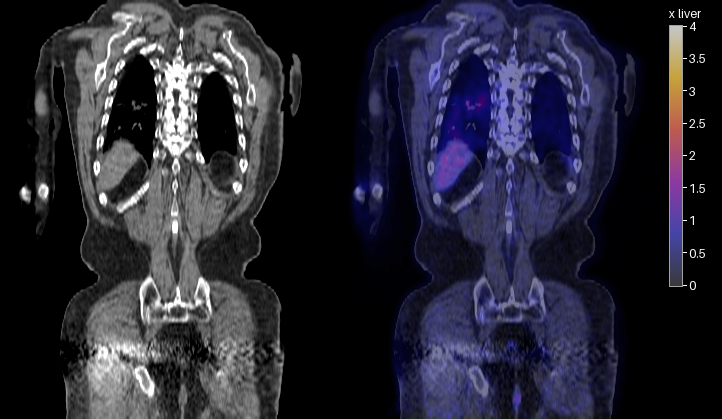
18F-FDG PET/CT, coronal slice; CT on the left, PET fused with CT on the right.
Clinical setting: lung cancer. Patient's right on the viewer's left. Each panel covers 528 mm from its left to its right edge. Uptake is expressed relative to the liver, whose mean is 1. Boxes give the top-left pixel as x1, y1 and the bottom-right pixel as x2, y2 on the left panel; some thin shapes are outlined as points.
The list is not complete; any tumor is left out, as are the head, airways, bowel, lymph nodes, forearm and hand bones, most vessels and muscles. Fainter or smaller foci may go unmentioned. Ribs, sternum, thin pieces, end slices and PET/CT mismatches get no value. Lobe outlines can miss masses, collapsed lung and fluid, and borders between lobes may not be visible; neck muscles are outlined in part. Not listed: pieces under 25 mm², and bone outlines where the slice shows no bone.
The plane lies in the back part of the trunk.
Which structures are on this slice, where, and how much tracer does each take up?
| Structure | Location | Uptake |
|---|---|---|
| liver | x1=100 y1=144 x2=138 y2=190 | mean uptake on this slice 1.1 times the whole liver's mean |
| left lower lobe | x1=198 y1=72 x2=235 y2=158 | mean uptake 0.5 times the liver's |
| right lower lobe | x1=106 y1=63 x2=155 y2=165 | mean uptake 0.5 times the liver's |
| right upper lobe | x1=139 y1=56 x2=146 y2=65 | - |
| left deep back muscles | x1=180 y1=163 x2=219 y2=302 and x1=183 y1=34 x2=201 y2=62 | mean uptake 0.3 times the liver's |
| right deep back muscles | x1=128 y1=163 x2=174 y2=302 and x1=156 y1=31 x2=176 y2=62 | mean uptake 0.3 times the liver's |
| left gluteus maximus | x1=205 y1=285 x2=254 y2=418 | mean uptake 0.3 times the liver's |
| right gluteus maximus | x1=88 y1=278 x2=138 y2=349 and x1=91 y1=366 x2=132 y2=418 | mean uptake 0.4 times the liver's |
| left ilium | x1=194 y1=278 x2=210 y2=312 | mean uptake 0.4 times the liver's |
| left ischium | x1=217 y1=372 x2=221 y2=377 | - |
| right ilium | x1=140 y1=275 x2=160 y2=318 | mean uptake 0.4 times the liver's |
| right hip bone | x1=134 y1=366 x2=154 y2=396 | mean uptake 0.3 times the liver's |
| sacrum | x1=147 y1=291 x2=207 y2=324 | mean uptake 0.3 times the liver's |
| right humerus | x1=39 y1=184 x2=47 y2=196 | - |
| left scapula | outline 229,31 231,46 245,59 248,80 250,84 253,84 255,96 252,105 248,105 246,99 248,81 244,63 241,58 238,58 232,52 230,44 225,37 225,34 228,34 | - |
| right scapula | outline 119,16 137,16 138,21 133,21 125,33 122,34 122,37 116,37 115,40 111,41 110,52 105,66 105,77 99,87 96,87 95,72 98,63 104,63 107,58 109,41 113,34 119,34 120,31 125,30 124,22 120,21 | mean uptake 0.6 times the liver's |
| vertebrae (parts of 12 levels) | x1=180 y1=28 x2=182 y2=40 and x1=177 y1=47 x2=182 y2=55 and x1=158 y1=47 x2=163 y2=52 and x1=172 y1=56 x2=183 y2=68 and x1=160 y1=63 x2=196 y2=80 and x1=161 y1=78 x2=173 y2=93 and x1=177 y1=81 x2=193 y2=96 and x1=163 y1=94 x2=173 y2=108 and x1=179 y1=94 x2=190 y2=115 and x1=162 y1=113 x2=190 y2=133 and x1=161 y1=134 x2=190 y2=155 and x1=160 y1=150 x2=165 y2=158 and x1=186 y1=153 x2=193 y2=162 and x1=172 y1=159 x2=179 y2=174 and x1=172 y1=178 x2=176 y2=193 and x1=171 y1=197 x2=177 y2=215 and x1=172 y1=222 x2=176 y2=230 | mean uptake 0.7 times the liver's |
| right ribs | x1=124 y1=38 x2=144 y2=52 and x1=141 y1=44 x2=154 y2=52 and x1=150 y1=59 x2=159 y2=68 and x1=115 y1=63 x2=123 y2=74 and x1=155 y1=75 x2=160 y2=83 and x1=109 y1=81 x2=116 y2=93 and x1=158 y1=94 x2=162 y2=99 and x1=105 y1=97 x2=111 y2=108 and x1=157 y1=109 x2=162 y2=118 and x1=101 y1=116 x2=107 y2=127 and x1=155 y1=125 x2=160 y2=137 and x1=97 y1=138 x2=102 y2=149 and x1=153 y1=150 x2=157 y2=158 and x1=94 y1=163 x2=98 y2=174 and outline 146,181 148,181 148,187 143,191 139,199 133,202 132,205 128,205 127,208 124,208 123,212 119,212 117,206 119,206 120,203 126,203 134,194 137,194 and x1=100 y1=194 x2=105 y2=205 | - |
| left ribs | x1=214 y1=53 x2=231 y2=68 and x1=199 y1=66 x2=213 y2=71 and x1=225 y1=75 x2=237 y2=90 and x1=194 y1=75 x2=200 y2=87 and x1=234 y1=94 x2=241 y2=105 and x1=191 y1=94 x2=196 y2=102 and x1=191 y1=109 x2=196 y2=118 and x1=236 y1=116 x2=242 y2=127 and x1=191 y1=128 x2=196 y2=137 and x1=239 y1=134 x2=245 y2=149 and x1=197 y1=153 x2=204 y2=162 and x1=240 y1=159 x2=246 y2=171 and x1=234 y1=181 x2=240 y2=193 | - |